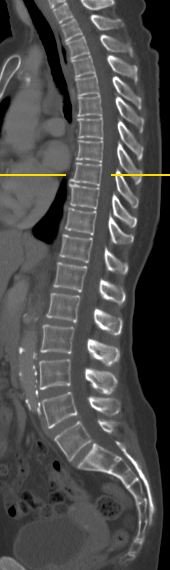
Sagittal CT along the spine; the yellow line, broken over the vertebra, marks the level of the next picture.
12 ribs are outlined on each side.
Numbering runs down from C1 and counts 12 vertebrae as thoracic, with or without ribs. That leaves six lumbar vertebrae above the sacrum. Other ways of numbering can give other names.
The line runs through the body of T9.
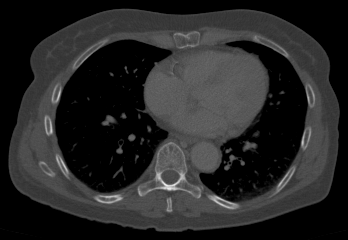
Axial CT, bone window.
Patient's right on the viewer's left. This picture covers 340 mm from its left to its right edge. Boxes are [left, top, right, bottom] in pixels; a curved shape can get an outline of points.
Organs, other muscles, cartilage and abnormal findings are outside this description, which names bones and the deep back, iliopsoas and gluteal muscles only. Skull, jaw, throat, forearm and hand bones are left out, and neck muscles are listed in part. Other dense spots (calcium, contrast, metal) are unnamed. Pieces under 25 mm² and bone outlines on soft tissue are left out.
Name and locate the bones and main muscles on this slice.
[{"structure": "part of T8", "location": "[167, 197, 171, 211]"}, {"structure": "T9", "location": "[138, 141, 200, 197]"}, {"structure": "left rib 5", "location": "[255, 35, 288, 57]"}, {"structure": "left rib 6", "location": "[306, 85, 314, 108]"}, {"structure": "left rib 7", "location": "[301, 128, 310, 150]"}, {"structure": "left rib 8", "location": "[269, 166, 294, 197]"}, {"structure": "left rib 9", "location": "[207, 194, 237, 208]"}, {"structure": "right rib 5", "location": "[72, 41, 105, 70]"}, {"structure": "right rib 6", "location": "[52, 85, 60, 104]"}, {"structure": "right rib 7", "location": "[44, 115, 51, 136]"}, {"structure": "right rib 8", "location": "[57, 155, 69, 179]"}, {"structure": "right rib 9", "location": "[95, 194, 123, 202]"}, {"structure": "sternum", "location": "[174, 32, 199, 47]"}, {"structure": "right scapula", "location": "[40, 162, 53, 175]"}, {"structure": "left paraspinal muscles", "location": "[174, 194, 213, 213]"}, {"structure": "right paraspinal muscles", "location": "[127, 192, 165, 213]"}]